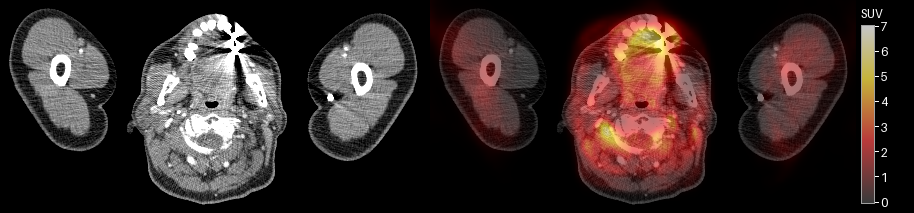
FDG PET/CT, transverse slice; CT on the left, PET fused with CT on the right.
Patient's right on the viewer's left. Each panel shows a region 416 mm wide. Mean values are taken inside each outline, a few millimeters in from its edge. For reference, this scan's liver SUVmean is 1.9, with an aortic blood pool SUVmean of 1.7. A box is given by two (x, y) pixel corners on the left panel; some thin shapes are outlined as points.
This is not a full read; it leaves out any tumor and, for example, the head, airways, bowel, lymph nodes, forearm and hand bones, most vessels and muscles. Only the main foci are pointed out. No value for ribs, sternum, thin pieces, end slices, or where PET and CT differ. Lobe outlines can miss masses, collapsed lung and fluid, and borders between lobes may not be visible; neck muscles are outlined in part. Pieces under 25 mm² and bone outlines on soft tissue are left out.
Level of the upper cervical spine.
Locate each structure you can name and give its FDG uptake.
Outlined structures:
Left humerus: (351, 62)-(372, 96); SUVmean 1.5
Right humerus: (50, 54)-(70, 86); SUVmean 1.3
Cervical vertebrae (parts of two levels): (191, 114)-(238, 136) and (185, 120)-(193, 135) and (188, 142)-(207, 152); SUVmean 1.8
Increased uptake at the level of the upper neck, over 4 cm in front of the spine, near the midline covers (181, 22)-(250, 108) (peak SUV 6.1 in this picture). A focus of increased uptake lies at the level of the upper neck, right of the midline, next to the spine, at (153, 119)-(207, 156); peak SUV 6.0 in this picture. Focal uptake at the level of the upper neck, left of the midline, next to the spine, at (213, 113)-(246, 155): peak SUV 4.0 in this picture. There is a focus of increased uptake at the level of the upper neck, far left of the midline (peak SUV 3.7 in this picture), at (261, 126)-(268, 141).